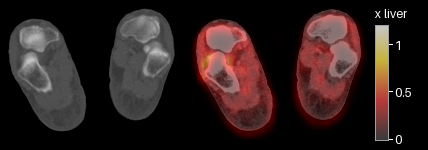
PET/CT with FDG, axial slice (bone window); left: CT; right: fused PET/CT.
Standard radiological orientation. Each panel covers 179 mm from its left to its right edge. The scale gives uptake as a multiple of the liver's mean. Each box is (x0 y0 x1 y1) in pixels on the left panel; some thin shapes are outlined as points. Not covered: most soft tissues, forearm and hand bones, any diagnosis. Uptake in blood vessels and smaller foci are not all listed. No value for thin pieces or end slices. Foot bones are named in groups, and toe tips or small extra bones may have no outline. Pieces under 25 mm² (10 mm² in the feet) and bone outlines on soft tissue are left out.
Ankle or foot level.
Left tarsal bones (122 15 168 77): mean uptake 0.1 times the liver's. Right tarsal bones, (18 25 57 94), mean uptake 0.2 times the liver's.